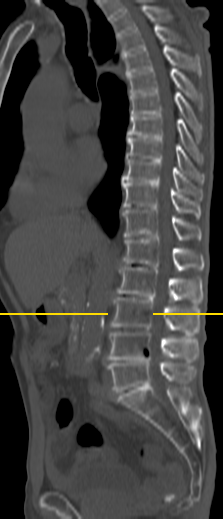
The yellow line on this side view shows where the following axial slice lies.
The line runs through the body of L3.
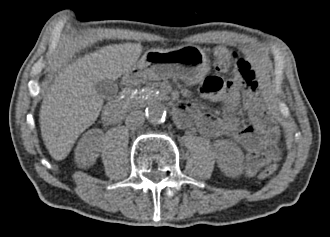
Axial CT, soft-tissue window.
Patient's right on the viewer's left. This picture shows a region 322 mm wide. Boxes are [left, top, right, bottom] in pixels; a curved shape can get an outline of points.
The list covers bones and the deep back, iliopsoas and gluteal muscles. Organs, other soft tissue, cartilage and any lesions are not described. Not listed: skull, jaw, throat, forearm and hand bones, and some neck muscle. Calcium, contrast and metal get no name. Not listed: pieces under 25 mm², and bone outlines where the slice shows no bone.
The L3 vertebra is at outline 140,135 169,136 178,150 181,174 202,184 182,182 178,188 163,186 159,190 159,219 156,220 150,188 134,188 132,185 110,188 130,177 133,171 131,149. Right 10th rib: [30, 83, 38, 94]. Right 11th rib: [28, 115, 33, 125]. The right 12th rib is at [42, 160, 49, 166]. Left deep back muscles: [163, 189, 221, 219]. The right deep back muscles are at [86, 190, 152, 219]. The left psoas is at [185, 135, 212, 177]. Right psoas: [102, 127, 127, 175].